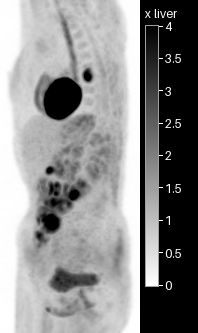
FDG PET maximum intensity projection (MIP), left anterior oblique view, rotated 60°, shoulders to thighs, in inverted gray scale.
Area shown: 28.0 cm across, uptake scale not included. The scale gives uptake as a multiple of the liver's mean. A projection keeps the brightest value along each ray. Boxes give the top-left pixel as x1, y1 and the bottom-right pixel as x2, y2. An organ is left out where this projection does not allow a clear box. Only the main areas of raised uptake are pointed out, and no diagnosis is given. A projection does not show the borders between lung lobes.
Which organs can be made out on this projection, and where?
| Structure | Location | Uptake |
|---|---|---|
| heart | x1=32 y1=70 x2=81 y2=122 | peak above 4 times the liver's mean, the top of the scale |
| left kidney | x1=83 y1=134 x2=121 y2=182 | peak uptake 2.5 times the liver's mean |
| right kidney | x1=56 y1=140 x2=87 y2=200 | peak uptake 3.4 times the liver's mean |
| urinary bladder | x1=45 y1=266 x2=103 y2=296 | peak uptake 3.7 times the liver's mean |
Focal uptake in the right lung field, in or next to the right lower lobe, at x1=81 y1=67 x2=94 y2=84: peak above 4 times the liver's mean, the top of the scale. An area of increased uptake lies in the chest, near the midline, covering x1=57 y1=8 x2=79 y2=83; peak uptake 2.8 times the liver's mean. There is a focus of increased uptake in the region below the hip bones, near the midline (peak uptake 2.3 times the liver's mean), at x1=56 y1=311 x2=74 y2=317. Focal uptake over the right deep back muscles, at x1=97 y1=61 x2=107 y2=78: peak uptake 1.6 times the liver's mean. There is a focus of increased uptake over the left deep back muscles (peak uptake 1.4 times the liver's mean), at x1=113 y1=64 x2=117 y2=82.
Further increased uptake at x1=62 y1=178 x2=89 y2=202, x1=47 y1=181 x2=62 y2=196, x1=78 y1=289 x2=93 y2=309 and x1=87 y1=166 x2=99 y2=180 (highest among them: peak above 4 times the liver's mean, the top of the scale) lies outside the named organs, though on this projection it may overlap them. There is also increased uptake at x1=33 y1=192 x2=74 y2=248 and x1=44 y1=158 x2=65 y2=177 on this projection (highest among them: peak above 4 times the liver's mean, the top of the scale).